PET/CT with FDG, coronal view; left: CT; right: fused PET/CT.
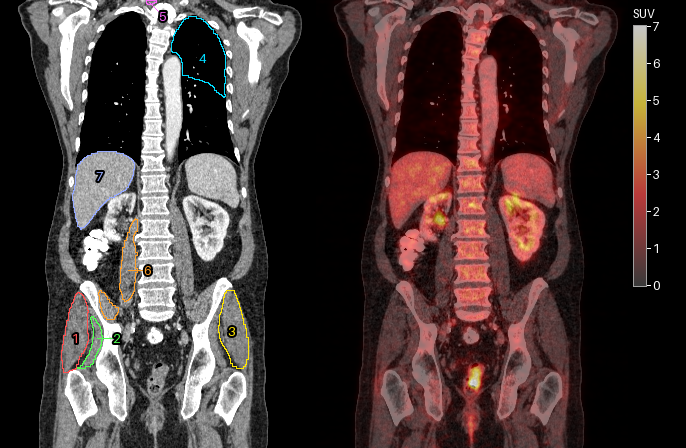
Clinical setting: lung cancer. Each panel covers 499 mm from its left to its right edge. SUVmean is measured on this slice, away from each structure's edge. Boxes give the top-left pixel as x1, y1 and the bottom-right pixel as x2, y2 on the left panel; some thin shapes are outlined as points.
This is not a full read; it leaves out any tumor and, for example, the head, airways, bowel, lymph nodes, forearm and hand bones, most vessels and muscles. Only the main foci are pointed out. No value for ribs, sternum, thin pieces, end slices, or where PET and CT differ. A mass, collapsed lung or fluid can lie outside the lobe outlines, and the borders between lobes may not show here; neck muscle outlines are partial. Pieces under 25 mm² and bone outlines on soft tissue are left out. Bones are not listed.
The plane lies in the back part of the trunk.
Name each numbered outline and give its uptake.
1: right gluteus medius, SUVmean about 0.6
2: right gluteus minimus, SUVmean about 0.7
3: left gluteus medius, SUVmean about 0.6
4: left upper lobe, SUVmean about 0.3, well below the liver
5: right deep back muscles
6: right iliopsoas, SUVmean about 0.7
7: liver, SUVmean about 2.5
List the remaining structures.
Left kidney: x1=182 y1=195 x2=228 y2=261; SUVmean about 3.0, above the liver
Right kidney: x1=104 y1=192 x2=135 y2=240; SUVmean about 2.9, above the liver
Left lower lobe: x1=179 y1=76 x2=236 y2=162; SUVmean about 0.6, well below the liver
Right lower lobe: x1=76 y1=74 x2=144 y2=163; SUVmean about 0.5, well below the liver
Right upper lobe: x1=88 y1=11 x2=145 y2=94; SUVmean about 0.3, well below the liver
Spleen: x1=185 y1=153 x2=238 y2=207; SUVmean about 2.0, below the liver
Aorta: x1=162 y1=56 x2=182 y2=161; SUVmean about 1.8, below the liver
Left deep back muscles: x1=171 y1=0 x2=178 y2=2
Left gluteus minimus: outline 216,318 215,338 225,360 225,366 220,366 218,363 210,340 210,327
Left iliopsoas: outline 172,207 179,213 187,236 192,277 190,301 193,303 206,288 211,290 210,302 199,321 190,315 188,303 183,297 174,268 176,258 172,246 175,236 171,229; SUVmean about 0.7
Increased uptake in or close to the left kidney lies at x1=189 y1=193 x2=203 y2=209 and x1=203 y1=242 x2=215 y2=249; brightest of these: peak SUV 5.2 in this picture. Increased uptake in or close to the right kidney lies at x1=118 y1=212 x2=128 y2=223 and x1=126 y1=194 x2=128 y2=197; brightest of these: peak SUV 5.8 in this picture.
There is increased uptake outside the named organs at x1=152 y1=367 x2=163 y2=388 (peak over SUV 7, where the scale ends).